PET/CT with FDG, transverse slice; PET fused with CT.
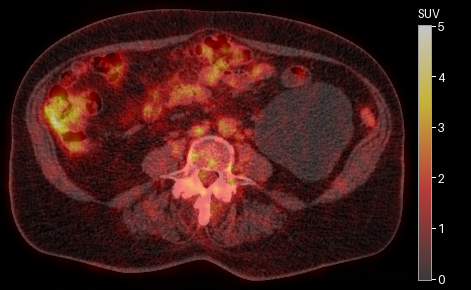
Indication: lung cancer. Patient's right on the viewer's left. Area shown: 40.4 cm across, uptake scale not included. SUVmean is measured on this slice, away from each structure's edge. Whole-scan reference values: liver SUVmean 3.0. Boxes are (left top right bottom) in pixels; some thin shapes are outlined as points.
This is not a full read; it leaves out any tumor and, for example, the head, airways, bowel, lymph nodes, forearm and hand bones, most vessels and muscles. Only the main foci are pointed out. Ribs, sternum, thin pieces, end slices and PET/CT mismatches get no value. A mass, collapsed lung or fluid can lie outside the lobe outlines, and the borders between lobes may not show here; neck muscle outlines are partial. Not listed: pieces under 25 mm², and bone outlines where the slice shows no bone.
Abdominal level.
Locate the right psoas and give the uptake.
At (145 140 184 176); SUVmean 1.4.
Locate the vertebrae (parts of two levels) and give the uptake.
Outline 205,137 224,140 233,151 230,172 248,178 252,183 238,185 228,199 228,193 216,187 210,193 207,222 201,224 199,205 202,202 198,185 189,183 175,196 173,186 176,181 164,176 183,169 191,145 and (183 184 198 196) and (214 188 224 197); SUVmean 1.9.
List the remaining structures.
Left psoas: (237 146 269 180); SUVmean 1.3
Right deep back muscles: (127 194 195 240); SUVmean 0.9
Left deep back muscles: (213 197 276 245); SUVmean 0.8
Inferior vena cava: (188 124 209 136)
Aorta: (217 117 236 136); SUVmean 2.3, below the liver